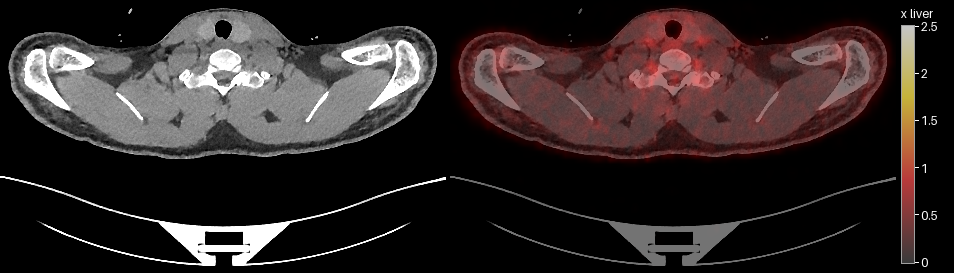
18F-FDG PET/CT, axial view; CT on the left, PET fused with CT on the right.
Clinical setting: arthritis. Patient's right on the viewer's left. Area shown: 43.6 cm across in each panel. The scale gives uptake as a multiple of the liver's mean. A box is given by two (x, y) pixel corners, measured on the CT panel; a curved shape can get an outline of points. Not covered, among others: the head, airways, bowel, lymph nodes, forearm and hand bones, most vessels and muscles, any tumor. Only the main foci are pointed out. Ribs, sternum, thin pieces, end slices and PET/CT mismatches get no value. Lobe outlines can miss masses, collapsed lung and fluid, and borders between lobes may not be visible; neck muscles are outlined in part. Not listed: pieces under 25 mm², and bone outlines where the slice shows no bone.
The slice passes through the thoracic inlet.
| Structure | Location |
|---|---|
| left thyroid lobe | (230, 22)-(251, 42) |
| right thyroid lobe | (198, 20)-(216, 39) |
| left deep back muscles | (229, 89)-(259, 122) |
| right deep back muscles | (188, 89)-(216, 120) |
| left clavicle | (338, 46)-(391, 64) |
| right clavicle | (49, 48)-(99, 68) |
| left scapula | outline (401, 40) (411, 43) (417, 52) (420, 60) (418, 79) (411, 87) (364, 113) (395, 76) (398, 68) (396, 45) and (307, 94)-(328, 120) |
| right scapula | outline (35, 48) (44, 51) (45, 74) (74, 113) (63, 110) (26, 87) (23, 66) (29, 52) and (117, 94)-(142, 119) |
| vertebrae (parts of two levels) | (210, 51)-(240, 64) and outline (210, 65) (219, 69) (212, 77) (221, 88) (232, 82) (235, 74) (230, 69) (238, 65) (246, 74) (259, 75) (262, 85) (240, 85) (221, 102) (217, 92) (208, 85) (187, 87) (184, 84) (192, 75) (205, 74) |
| right rib | (179, 70)-(190, 80) |
| left rib | (261, 72)-(270, 78) |